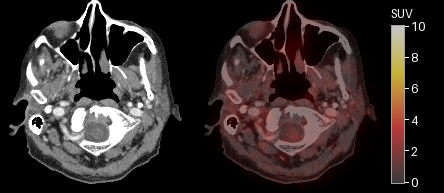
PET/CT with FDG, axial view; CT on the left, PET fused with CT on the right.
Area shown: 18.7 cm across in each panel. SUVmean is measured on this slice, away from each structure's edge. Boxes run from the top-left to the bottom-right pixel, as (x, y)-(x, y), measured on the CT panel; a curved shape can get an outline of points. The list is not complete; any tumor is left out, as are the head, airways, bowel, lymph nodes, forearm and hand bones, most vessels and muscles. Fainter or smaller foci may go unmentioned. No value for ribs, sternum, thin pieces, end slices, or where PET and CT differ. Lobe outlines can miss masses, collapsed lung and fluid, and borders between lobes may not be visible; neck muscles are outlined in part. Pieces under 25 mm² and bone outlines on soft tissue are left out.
Level of the upper cervical spine.
[{"structure": "cervical vertebra", "location": "outline (96, 106) (119, 110) (139, 122) (115, 145) (93, 154) (79, 144) (83, 140) (104, 143) (111, 135) (109, 126) (113, 123) (99, 109) (91, 111) and (73, 124)-(82, 131)", "uptake": "SUVmean 0.7"}]